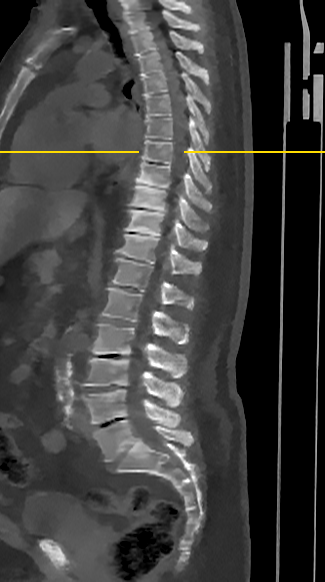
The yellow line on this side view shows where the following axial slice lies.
The line crosses the T7 vertebral body.
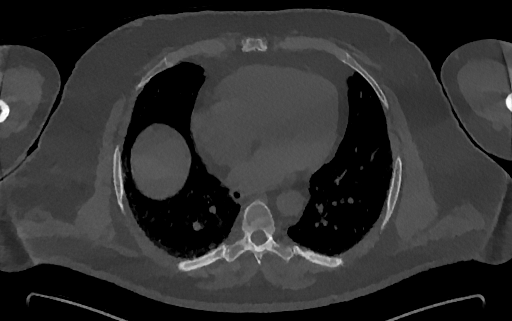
Transverse CT slice, bone window.
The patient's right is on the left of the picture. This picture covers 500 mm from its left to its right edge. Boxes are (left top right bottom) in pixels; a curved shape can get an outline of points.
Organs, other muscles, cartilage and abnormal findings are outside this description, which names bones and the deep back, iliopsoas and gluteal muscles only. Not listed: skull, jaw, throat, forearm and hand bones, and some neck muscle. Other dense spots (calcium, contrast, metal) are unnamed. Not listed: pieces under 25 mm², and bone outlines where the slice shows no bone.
Labeled structures:
- Part of T6: (255 254 261 264)
- T7 vertebra: outline 256,200 264,203 271,213 274,222 272,241 292,251 287,261 271,250 245,250 232,261 224,258 227,248 244,238 244,210
- Left 5th rib: outline 348,54 373,78 377,87 384,94 387,107 371,83 359,71 341,61
- Left 6th rib: outline 398,155 400,158 399,190 393,210 381,227 388,213 389,189
- Left 7th rib: outline 294,246 326,257 336,257 344,262 336,267 318,264 299,253 293,254 289,247
- Right 5th rib: (138 58 171 87)
- Right 6th rib: (114 145 122 210)
- Right 7th rib: outline 227,243 231,243 222,257 190,270 178,268 177,263 202,257
- Sternum: (241 38 268 51)
- Left humerus: (507 93 511 110)
- Right humerus: (0 99 9 121)
- Left deep back muscles: (263 255 308 281)
- Right deep back muscles: (212 254 254 278)